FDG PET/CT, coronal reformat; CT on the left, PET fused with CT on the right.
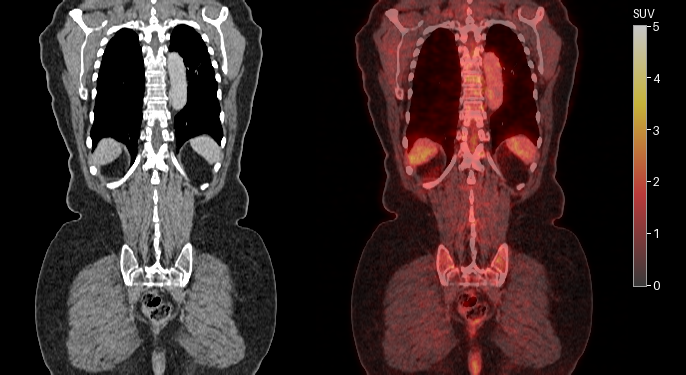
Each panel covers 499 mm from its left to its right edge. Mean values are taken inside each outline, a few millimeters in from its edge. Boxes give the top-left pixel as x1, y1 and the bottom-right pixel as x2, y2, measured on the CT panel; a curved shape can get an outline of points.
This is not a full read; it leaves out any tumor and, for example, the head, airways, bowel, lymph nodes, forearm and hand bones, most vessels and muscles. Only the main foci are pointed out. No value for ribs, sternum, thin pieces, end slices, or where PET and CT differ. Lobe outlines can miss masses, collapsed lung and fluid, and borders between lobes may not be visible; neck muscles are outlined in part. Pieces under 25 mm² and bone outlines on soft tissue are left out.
The plane lies in the back part of the trunk.
[{"structure": "liver", "location": "x1=92 y1=139 x2=121 y2=166", "uptake": "SUVmean 2.4"}, {"structure": "left lower lobe", "location": "x1=169 y1=37 x2=222 y2=151", "uptake": "SUVmean 0.6"}, {"structure": "right lower lobe", "location": "x1=90 y1=51 x2=144 y2=162", "uptake": "SUVmean 0.6"}, {"structure": "left upper lobe", "location": "x1=171 y1=24 x2=207 y2=51", "uptake": "SUVmean 0.5"}, {"structure": "right upper lobe", "location": "x1=100 y1=28 x2=140 y2=66", "uptake": "SUVmean 0.5"}, {"structure": "spleen", "location": "x1=190 y1=135 x2=219 y2=164", "uptake": "SUVmean 2.0"}, {"structure": "aorta", "location": "x1=167 y1=52 x2=186 y2=110", "uptake": "SUVmean 1.8"}, {"structure": "left deep back muscles", "location": "x1=159 y1=172 x2=191 y2=263 and x1=156 y1=0 x2=174 y2=21", "uptake": "SUVmean 0.9"}, {"structure": "right deep back muscles", "location": "x1=117 y1=172 x2=153 y2=263 and x1=132 y1=0 x2=149 y2=23", "uptake": "SUVmean 0.9"}, {"structure": "left gluteus maximus", "location": "x1=181 y1=255 x2=240 y2=365", "uptake": "SUVmean 0.7"}, {"structure": "right gluteus maximus", "location": "x1=70 y1=255 x2=135 y2=368", "uptake": "SUVmean 0.7"}, {"structure": "left ilium", "location": "x1=175 y1=244 x2=191 y2=284", "uptake": "SUVmean 1.9"}, {"structure": "right ilium", "location": "x1=120 y1=244 x2=137 y2=284", "uptake": "SUVmean 1.7"}, {"structure": "sacrum", "location": "x1=130 y1=255 x2=181 y2=286", "uptake": "SUVmean 1.4"}, {"structure": "left scapula", "location": "outline 222,7 227,9 224,20 219,24 226,58 226,72 222,68 223,56 220,48 219,32 212,23 203,20 202,16 202,11 204,11 205,17 216,19", "uptake": "SUVmean 1.2"}, {"structure": "right scapula", "location": "outline 73,9 79,9 79,10 81,11 81,20 83,22 83,23 85,24 86,26 88,26 89,28 95,28 96,26 100,26 101,25 101,22 103,21 105,21 106,22 106,23 105,23 104,25 103,25 102,27 100,28 99,31 98,31 97,29 96,31 95,31 94,29 92,33 92,32 90,31 84,41 84,44 83,45 83,48 82,49 82,72 81,73 81,76 80,77 80,81 84,89 86,90 86,96 85,96 84,98 84,97 83,96 81,96 79,93 79,86 80,85 80,81 79,80 79,77 80,76 80,71 81,70 81,47 85,40 85,34 84,32 82,31 79,24 77,23 76,21 73,20 73,17 71,16 70,14 70,11 72,11", "uptake": "SUVmean 1.1"}, {"structure": "vertebrae (parts of 18 levels)", "location": "x1=151 y1=0 x2=155 y2=3 and x1=151 y1=7 x2=155 y2=14 and x1=149 y1=15 x2=157 y2=23 and x1=136 y1=19 x2=171 y2=33 and x1=143 y1=34 x2=150 y2=42 and x1=158 y1=34 x2=164 y2=42 and x1=146 y1=47 x2=153 y2=59 and x1=156 y1=49 x2=163 y2=59 and x1=146 y1=60 x2=163 y2=72 and x1=146 y1=73 x2=164 y2=85 and x1=146 y1=88 x2=166 y2=98 and x1=146 y1=101 x2=167 y2=113 and x1=147 y1=114 x2=166 y2=126 and x1=146 y1=127 x2=150 y2=140 and x1=162 y1=129 x2=167 y2=140 and x1=142 y1=142 x2=168 y2=170 and x1=142 y1=163 x2=146 y2=170 and x1=164 y1=163 x2=168 y2=171 and x1=151 y1=171 x2=158 y2=183 and x1=153 y1=189 x2=157 y2=203 and x1=153 y1=206 x2=157 y2=220 and x1=154 y1=223 x2=159 y2=235 and x1=154 y1=238 x2=157 y2=248", "uptake": "SUVmean 1.9"}, {"structure": "right ribs", "location": "x1=123 y1=21 x2=135 y2=27 and x1=107 y1=26 x2=120 y2=35 and x1=139 y1=34 x2=143 y2=40 and x1=100 y1=37 x2=106 y2=46 and x1=142 y1=45 x2=146 y2=51 and x1=98 y1=49 x2=102 y2=55 and x1=144 y1=58 x2=146 y2=65 and x1=94 y1=60 x2=99 y2=68 and x1=92 y1=73 x2=97 y2=81 and x1=92 y1=88 x2=95 y2=98 and x1=144 y1=97 x2=146 y2=102 and x1=90 y1=112 x2=93 y2=123 and x1=143 y1=112 x2=146 y2=119 and x1=140 y1=131 x2=144 y2=138 and x1=86 y1=137 x2=90 y2=147 and outline 137,156 139,156 139,160 135,168 128,174 124,181 116,186 108,186 107,184 110,184 111,182 119,182 125,174 131,170 131,165 and x1=90 y1=167 x2=95 y2=173"}, {"structure": "left ribs", "location": "x1=171 y1=21 x2=198 y2=29 and x1=164 y1=34 x2=169 y2=40 and x1=202 y1=34 x2=207 y2=40 and x1=164 y1=45 x2=166 y2=51 and x1=208 y1=47 x2=212 y2=53 and x1=211 y1=60 x2=216 y2=68 and x1=215 y1=73 x2=219 y2=81 and x1=217 y1=90 x2=219 y2=98 and x1=220 y1=112 x2=222 y2=123 and x1=167 y1=112 x2=169 y2=117 and x1=169 y1=131 x2=172 y2=140 and x1=220 y1=137 x2=224 y2=147 and x1=171 y1=154 x2=180 y2=171 and x1=214 y1=163 x2=219 y2=171 and x1=201 y1=184 x2=207 y2=188"}]